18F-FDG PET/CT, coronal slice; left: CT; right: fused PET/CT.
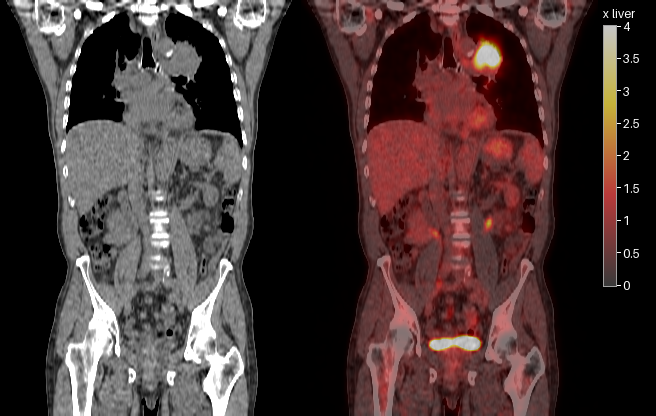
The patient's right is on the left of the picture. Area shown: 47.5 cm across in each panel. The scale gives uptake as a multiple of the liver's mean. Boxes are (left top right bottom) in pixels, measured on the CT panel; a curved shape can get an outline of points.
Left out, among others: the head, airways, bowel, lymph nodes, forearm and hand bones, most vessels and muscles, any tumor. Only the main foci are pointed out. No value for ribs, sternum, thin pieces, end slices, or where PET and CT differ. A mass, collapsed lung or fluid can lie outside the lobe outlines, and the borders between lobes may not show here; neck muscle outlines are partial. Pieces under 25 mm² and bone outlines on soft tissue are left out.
The plane lies in the middle of the trunk.
The left adrenal gland is at (180 166 186 177). Urinary bladder (128 338 176 349): peak above 4 times the liver's mean, the top of the scale. The left kidney is at (188 181 218 209) and (204 225 210 230). The liver is at (67 122 141 212), here 1.0 times the whole liver's mean. Left lower lobe, (195 88 241 143), mean uptake 0.3 times the liver's. The right lower lobe is at (67 100 121 127), mean uptake 0.4 times the liver's. Right middle lobe, (70 81 118 112), mean uptake 0.3 times the liver's. The left upper lobe is at outline 170,16 186,16 187,19 197,22 198,25 213,34 226,59 230,87 222,87 221,90 215,90 214,93 200,93 194,99 189,99 190,88 192,84 196,84 202,77 206,59 200,41 191,30 188,30 187,33 184,33 183,30 177,30 170,37 166,27, mean uptake 0.3 times the liver's. The right upper lobe is at (72 16 137 90), mean uptake 0.3 times the liver's. Pancreas at (207 175 210 177). Spleen, (214 138 240 184), mean uptake 1.0 times the liver's. Stomach (180 138 210 165): mean uptake 1.2 times the liver's. The myocardium is at (172 113 188 127). The left atrium is at (130 84 172 121), mean uptake 0.8 times the liver's. The right atrium is at (127 116 135 121). The aorta is at (157 134 176 180) and (159 41 197 68), mean uptake 0.8 times the liver's outside the focus. Left iliac artery: (173 278 180 290) and (179 294 184 302). Left common iliac artery at (165 269 169 274). The right iliac artery is at outline 149,278 152,278 152,284 144,284 143,285 143,287 139,287 138,288 138,290 136,290 135,291 135,293 133,293 132,294 131,299 129,300 129,302 127,302 126,303 126,306 126,300 127,299 127,297 129,296 130,291 132,290 132,288 134,287 134,285 139,285 140,284 140,282 148,282 149,281. Left iliac vein at outline 157,269 158,272 165,272 166,275 170,275 172,278 174,287 183,303 183,312 179,312 172,288 165,284 165,278 159,277 157,281 155,277. The right iliac vein is at (139 263 148 277) and (124 303 130 315). Inferior vena cava, (127 160 144 221) and (130 122 140 140), mean uptake 0.7 times the liver's. The pulmonary artery is at (119 75 149 83) and (168 66 180 74), mean uptake 0.7 times the liver's. Left gluteus medius (222 272 243 343): mean uptake 0.5 times the liver's. The right gluteus medius is at (57 272 80 343), mean uptake 0.4 times the liver's. Left gluteus minimus, (211 294 228 346), mean uptake 0.4 times the liver's. Right gluteus minimus, (72 282 91 337), mean uptake 0.5 times the liver's. The left iliopsoas is at outline 174,206 182,219 194,253 194,287 198,288 204,278 209,278 214,272 218,272 218,281 215,287 202,300 197,309 189,309 178,287 171,230, mean uptake 0.3 times the liver's. Right iliopsoas (91 238 139 312): mean uptake 0.4 times the liver's. Left ilium and acetabulum, outline 221,260 227,260 232,268 228,269 224,281 221,287 218,288 213,300 210,324 215,337 212,337 211,340 200,340 199,343 195,344 194,349 198,353 199,362 194,362 193,359 185,359 184,356 192,313 217,287, mean uptake 0.7 times the liver's. The left inferior pubic (ischiopubic) ramus is at (166 369 175 384). Right ilium and acetabulum, outline 85,253 88,256 90,284 93,285 98,296 107,303 107,306 115,316 118,328 118,356 116,356 115,344 112,343 110,338 103,331 97,331 96,327 89,327 89,322 94,315 94,307 80,266 76,265 76,260 79,260 80,256 84,256, mean uptake 0.8 times the liver's. Right inferior pubic (ischiopubic) ramus at (129 369 134 381). Left clavicle at (195 0 212 5). Right clavicle: (87 3 101 8). Left femur (193 335 243 415): mean uptake 0.4 times the liver's. The right femur is at (66 325 112 415), mean uptake 0.6 times the liver's. Left humerus (236 0 265 27): mean uptake 0.2 times the liver's. Right humerus (35 0 63 33): mean uptake 0.3 times the liver's. Left scapula: (218 6 226 15) and (234 16 243 27). Right scapula: (74 9 79 18) and (56 25 64 33). The vertebrae (parts of six levels) are at (138 0 155 2) and (139 6 156 18) and (143 19 153 24) and (157 197 161 199) and (154 210 166 215) and (151 219 167 237) and (153 241 168 246) and (155 256 158 259), mean uptake 0.8 times the liver's. Right ribs at (132 6 135 8) and (102 13 113 21) and (84 31 91 37) and (75 50 79 55) and (70 66 74 74) and (66 81 70 90) and (64 97 68 108) and (63 116 66 127) and (61 141 64 152) and (63 166 66 177) and (69 197 73 205). Left ribs at (176 6 191 15) and (203 22 211 30) and (219 41 224 46) and (226 56 231 65) and (231 75 236 83) and (234 91 239 99) and (238 106 242 121) and (242 131 246 143) and (243 156 246 168) and (238 191 241 199).
A focus of increased uptake lies at the edge of the aorta, at (170 38 201 71); peak above 4 times the liver's mean, the top of the scale. Focal uptake in the chest, left of the midline, at (162 59 166 65): peak uptake 1.5 times the liver's mean.
Further areas of uptake in the abdomen or pelvis: (185 219 189 227); peak uptake 3.0 times the liver's mean.